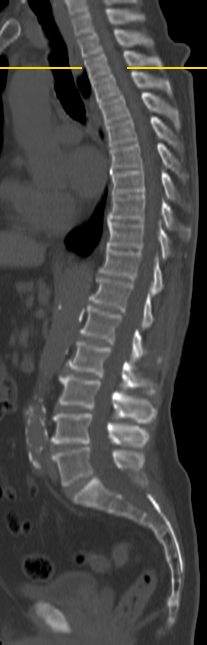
Sagittal CT along the spine; the yellow line, broken over the vertebra, marks the level of the next picture.
The line runs through the body of T3.
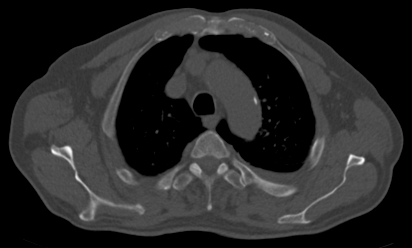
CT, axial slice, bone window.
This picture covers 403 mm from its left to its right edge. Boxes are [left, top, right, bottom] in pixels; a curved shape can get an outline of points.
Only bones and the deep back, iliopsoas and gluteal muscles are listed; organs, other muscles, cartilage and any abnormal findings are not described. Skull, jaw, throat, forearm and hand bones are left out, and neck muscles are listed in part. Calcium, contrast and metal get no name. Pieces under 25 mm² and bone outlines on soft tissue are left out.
[{"structure": "T3", "location": "[191, 131, 228, 158] and [189, 166, 213, 209]"}, {"structure": "part of T4", "location": "[217, 163, 244, 189] and [174, 173, 191, 189] and [191, 163, 200, 170]"}, {"structure": "left rib 2", "location": "[273, 39, 304, 76]"}, {"structure": "left rib 3", "location": "[309, 139, 324, 169]"}, {"structure": "left rib 4", "location": "outline 232,157 260,179 293,187 294,192 277,196 258,187 256,182 247,183 231,162"}, {"structure": "right rib 2", "location": "outline 154,37 158,41 137,57 123,83 111,138 103,130 104,114 126,66"}, {"structure": "right rib 3", "location": "[117, 170, 137, 184]"}, {"structure": "right rib 4", "location": "[158, 167, 180, 189]"}, {"structure": "sternum", "location": "[201, 17, 229, 33]"}, {"structure": "left scapula", "location": "outline 350,154 363,157 363,163 349,167 343,183 307,210 307,222 278,221 282,215 302,211 336,187 343,179"}, {"structure": "right scapula", "location": "outline 64,145 71,147 77,174 92,191 114,203 139,203 142,211 101,204 93,218 83,219 80,213 89,203 89,195 76,180 68,161 51,152 52,146"}, {"structure": "left paraspinal muscles", "location": "[214, 183, 247, 210]"}, {"structure": "right paraspinal muscles", "location": "[172, 182, 204, 209]"}]